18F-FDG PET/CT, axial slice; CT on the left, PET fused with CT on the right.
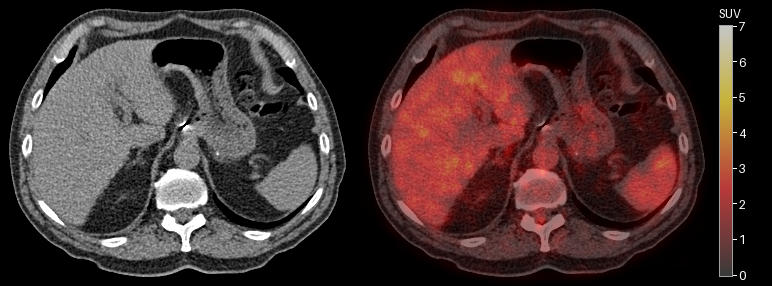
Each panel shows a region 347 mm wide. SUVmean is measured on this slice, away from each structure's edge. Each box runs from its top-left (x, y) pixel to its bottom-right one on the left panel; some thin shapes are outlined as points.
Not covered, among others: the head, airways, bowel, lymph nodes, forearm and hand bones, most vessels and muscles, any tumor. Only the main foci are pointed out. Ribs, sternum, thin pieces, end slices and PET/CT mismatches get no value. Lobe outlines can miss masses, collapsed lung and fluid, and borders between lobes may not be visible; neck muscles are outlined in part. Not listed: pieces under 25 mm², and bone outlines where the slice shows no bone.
Level of the lung bases and upper abdomen.
[{"structure": "right adrenal gland", "location": "(128, 147) to (145, 165)"}, {"structure": "liver", "location": "(32, 40) to (175, 225)", "uptake": "SUVmean 2.3"}, {"structure": "left lower lobe", "location": "(216, 200) to (281, 226) and (280, 69) to (298, 86)"}, {"structure": "right lower lobe", "location": "(46, 49) to (73, 91)"}, {"structure": "spleen", "location": "(256, 144) to (316, 209)", "uptake": "SUVmean 2.2, similar to the liver"}, {"structure": "stomach", "location": "(149, 36) to (255, 159)", "uptake": "SUVmean 0.8, well below the liver"}, {"structure": "aorta", "location": "(174, 143) to (199, 168)", "uptake": "SUVmean 1.9, below the liver"}, {"structure": "inferior vena cava", "location": "(132, 133) to (158, 146)"}, {"structure": "portal and splenic vein", "location": "(112, 93) to (131, 123)"}, {"structure": "left deep back muscles", "location": "(192, 226) to (251, 256)", "uptake": "SUVmean 0.7"}, {"structure": "right deep back muscles", "location": "(122, 230) to (178, 256)", "uptake": "SUVmean 0.7"}, {"structure": "vertebrae (parts of two levels)", "location": "(156, 169) to (199, 185) and (162, 214) to (175, 223) and (194, 214) to (204, 220) and outline (192, 220) (203, 224) (190, 232) (188, 236) (190, 248) (186, 251) (182, 248) (182, 236) (172, 229) (166, 229) (163, 225) (175, 223) (183, 226)"}, {"structure": "right ribs", "location": "(32, 89) to (42, 106) and (23, 135) to (31, 156) and (39, 200) to (62, 223) and (100, 238) to (125, 246)"}, {"structure": "left ribs", "location": "(308, 93) to (316, 108) and (320, 133) to (328, 151) and (302, 187) to (322, 213) and (245, 232) to (270, 239)"}]